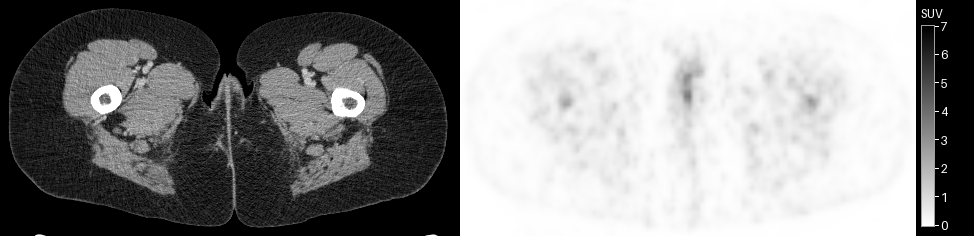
[18F]FDG PET/CT, transverse slice; left: CT; right: PET, darker meaning more uptake.
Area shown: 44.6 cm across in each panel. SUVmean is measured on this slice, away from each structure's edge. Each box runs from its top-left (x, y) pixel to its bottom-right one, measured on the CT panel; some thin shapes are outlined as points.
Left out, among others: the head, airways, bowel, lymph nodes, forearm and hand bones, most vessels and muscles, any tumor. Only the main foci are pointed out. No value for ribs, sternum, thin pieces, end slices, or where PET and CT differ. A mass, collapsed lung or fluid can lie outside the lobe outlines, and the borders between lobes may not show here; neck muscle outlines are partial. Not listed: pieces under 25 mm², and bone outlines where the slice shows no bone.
Level of the upper thighs, below the pelvic bones.
| Structure | Location | Uptake |
|---|---|---|
| left gluteus maximus | (299, 133) to (367, 190) | SUVmean 0.5 |
| right gluteus maximus | (93, 129) to (167, 189) | SUVmean 0.5 |
| left femur | (331, 88) to (364, 116) | SUVmean 1.5 |
| right femur | (91, 85) to (121, 113) | SUVmean 1.4 |